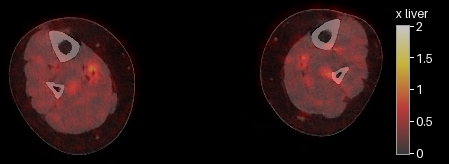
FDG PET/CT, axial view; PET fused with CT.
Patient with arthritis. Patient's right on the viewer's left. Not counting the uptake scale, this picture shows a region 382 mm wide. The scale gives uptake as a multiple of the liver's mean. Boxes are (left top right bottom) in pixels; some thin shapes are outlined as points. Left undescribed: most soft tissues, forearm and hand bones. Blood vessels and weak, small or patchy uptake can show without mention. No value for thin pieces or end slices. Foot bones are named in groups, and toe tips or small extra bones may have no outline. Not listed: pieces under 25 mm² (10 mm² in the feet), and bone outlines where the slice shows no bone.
The slice passes through the lower legs.
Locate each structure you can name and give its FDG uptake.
Left fibula: (332 66 348 84). Right fibula at (47 82 63 98). The left tibia is at (312 19 340 50), about 0.1 x liver. Right tibia, (49 30 79 62), about 0.1 x liver.